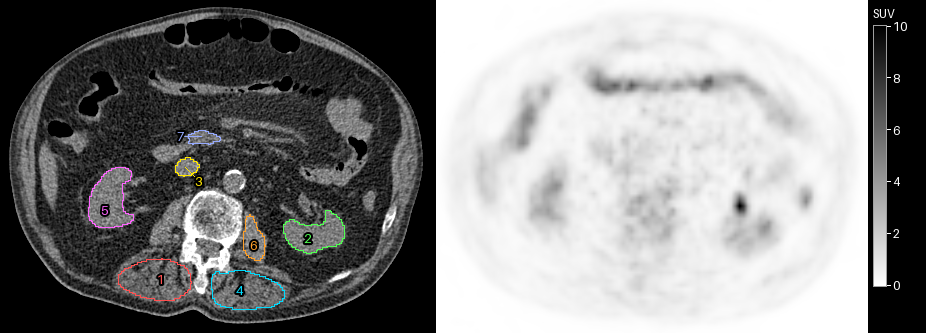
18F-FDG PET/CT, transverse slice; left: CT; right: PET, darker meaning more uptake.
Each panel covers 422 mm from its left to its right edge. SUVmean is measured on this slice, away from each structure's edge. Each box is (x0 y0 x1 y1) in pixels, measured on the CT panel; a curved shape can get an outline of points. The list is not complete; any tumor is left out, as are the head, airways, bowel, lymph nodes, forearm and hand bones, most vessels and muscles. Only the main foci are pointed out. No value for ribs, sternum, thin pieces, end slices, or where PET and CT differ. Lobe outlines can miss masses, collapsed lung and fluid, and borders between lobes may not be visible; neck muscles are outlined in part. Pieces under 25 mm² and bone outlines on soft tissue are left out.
Abdomen.
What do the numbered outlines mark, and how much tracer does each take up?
1: right deep back muscles, SUVmean about 0.7
2: left kidney, SUVmean about 2.4
3: inferior vena cava, SUVmean about 2.0
4: left deep back muscles, SUVmean about 0.7
5: right kidney, SUVmean about 2.7
6: left psoas, SUVmean about 0.7
7: pancreas, SUVmean about 1.3
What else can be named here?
Liver: (38 144 57 206); SUVmean about 1.8
Aorta: (223 170 245 192); SUVmean about 1.9
Right psoas: (152 202 179 243); SUVmean about 0.7
Vertebrae (parts of two levels): (180 191 240 270) and outline 192,251 200,257 201,267 209,256 220,259 220,267 211,266 205,270 208,283 201,293 194,284 198,277 197,265 185,261; SUVmean about 2.3
Left ribs: (383 208 396 230) and (329 271 350 281)
On PET there is increased uptake at (298 195 310 214), in or next to the left kidney (peak over SUV 10, where the scale ends). Increased uptake in or close to the right kidney lies at (116 184 122 189); peak SUV 4.4 in this picture.
Further areas of uptake in the abdomen or pelvis: (157 75 185 92), (83 109 96 144), (260 76 278 89) and (189 80 205 90); brightest of these: peak SUV 6.7 in this picture.